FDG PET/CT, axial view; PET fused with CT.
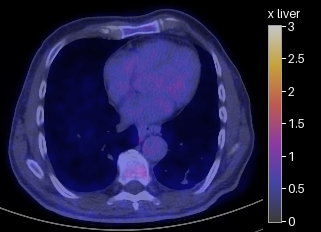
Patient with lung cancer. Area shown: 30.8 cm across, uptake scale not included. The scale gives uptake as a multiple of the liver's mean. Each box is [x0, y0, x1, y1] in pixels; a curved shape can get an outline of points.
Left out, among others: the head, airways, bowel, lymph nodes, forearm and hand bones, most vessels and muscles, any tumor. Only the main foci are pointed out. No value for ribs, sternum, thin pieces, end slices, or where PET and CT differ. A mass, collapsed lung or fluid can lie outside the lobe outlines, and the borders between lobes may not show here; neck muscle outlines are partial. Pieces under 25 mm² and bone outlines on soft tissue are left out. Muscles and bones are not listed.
Thoracic level.
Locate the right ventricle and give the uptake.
At [122, 40, 179, 75]; mean uptake 0.6 times the liver's.
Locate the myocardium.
Outline 180,48 190,49 199,57 200,79 191,100 180,110 172,112 170,108 186,95 192,85 195,72 192,58 187,54 180,54 162,74 147,75 167,55.
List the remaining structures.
Left upper lobe: [173, 49, 218, 147]; mean uptake 0.2 times the liver's
Left atrium: [122, 92, 169, 123]; mean uptake 0.6 times the liver's
Left ventricle: [144, 55, 194, 107]; mean uptake 0.7 times the liver's
Aorta: [143, 135, 167, 161]; mean uptake 0.7 times the liver's
Left lower lobe: [154, 120, 216, 189]; mean uptake 0.3 times the liver's
Right middle lobe: [44, 39, 125, 129]; mean uptake 0.2 times the liver's
Right lower lobe: [45, 104, 137, 192]; mean uptake 0.3 times the liver's
Right atrium: [101, 57, 131, 102]; mean uptake 0.6 times the liver's